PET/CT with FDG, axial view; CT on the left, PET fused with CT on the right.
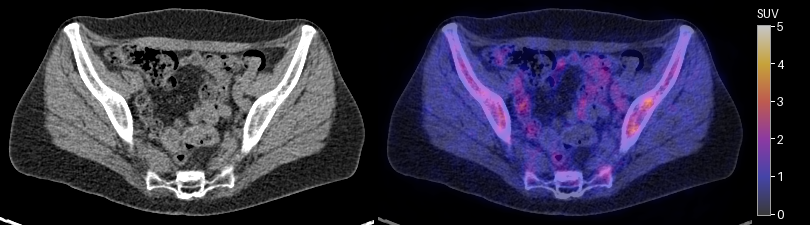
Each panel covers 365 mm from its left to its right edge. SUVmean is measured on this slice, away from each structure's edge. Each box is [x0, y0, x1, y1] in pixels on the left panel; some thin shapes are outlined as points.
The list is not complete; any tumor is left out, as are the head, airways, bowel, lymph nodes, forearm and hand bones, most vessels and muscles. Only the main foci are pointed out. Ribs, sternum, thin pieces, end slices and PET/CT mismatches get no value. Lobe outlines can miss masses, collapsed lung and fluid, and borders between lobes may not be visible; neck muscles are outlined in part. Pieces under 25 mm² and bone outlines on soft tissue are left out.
The slice passes through the pelvis.
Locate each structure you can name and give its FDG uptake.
Structures:
Right iliac artery: [135, 73, 142, 82]
Left iliac vein: [234, 84, 242, 100]
Left gluteus maximus: outline 318,127 327,130 327,137 319,148 274,166 248,185 238,185 238,177 252,164; SUVmean 0.7
Right gluteus maximus: outline 49,113 136,167 145,188 135,188 108,166 58,145 46,128; SUVmean 0.7
Left gluteus medius: outline 322,55 330,64 330,108 324,117 307,128 265,146 272,127 303,96; SUVmean 0.9
Right gluteus medius: outline 52,57 59,61 71,91 113,132 111,140 100,139 49,108 46,69; SUVmean 0.8
Left gluteus minimus: outline 311,43 316,44 319,57 310,79 299,97 278,114 278,107 300,77; SUVmean 0.9
Right gluteus minimus: outline 66,43 77,74 99,101 103,116 78,94 64,72 61,50; SUVmean 0.9
Left iliopsoas: outline 295,40 297,49 293,59 284,76 270,91 257,96 241,89 238,81 243,73 268,72; SUVmean 0.9
Right iliopsoas: outline 91,52 114,72 133,73 139,81 136,88 123,96 104,83 89,59; SUVmean 0.9
Left ilium: outline 303,26 313,27 314,32 299,77 274,110 257,142 248,151 243,151 243,129 249,110 261,95 270,92 285,76 297,52; SUVmean 1.9
Right ilium: outline 72,23 79,26 80,42 97,77 124,98 130,110 131,143 118,134 103,104 78,71 71,40 64,31 64,27; SUVmean 1.8
Sacrum: [146, 166, 234, 199]; SUVmean 1.1